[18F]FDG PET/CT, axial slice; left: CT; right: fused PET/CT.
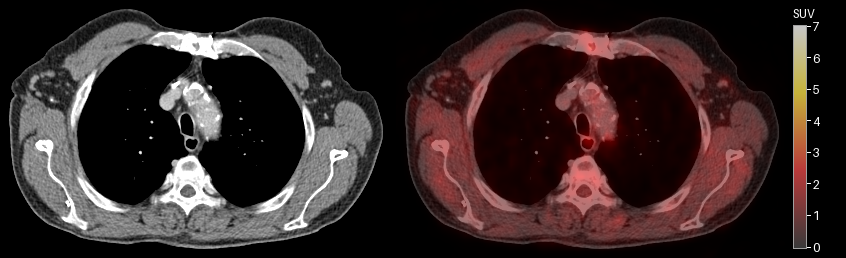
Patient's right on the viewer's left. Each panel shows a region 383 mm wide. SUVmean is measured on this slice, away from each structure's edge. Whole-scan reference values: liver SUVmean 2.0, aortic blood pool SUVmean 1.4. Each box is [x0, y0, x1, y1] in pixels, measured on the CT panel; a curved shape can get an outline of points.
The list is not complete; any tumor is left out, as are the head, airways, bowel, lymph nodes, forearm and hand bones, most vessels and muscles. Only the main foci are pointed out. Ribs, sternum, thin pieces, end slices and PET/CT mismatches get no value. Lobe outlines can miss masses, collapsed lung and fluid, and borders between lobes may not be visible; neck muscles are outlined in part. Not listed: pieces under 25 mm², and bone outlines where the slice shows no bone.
Chest.
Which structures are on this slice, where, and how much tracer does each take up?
| Structure | Location | Uptake |
|---|---|---|
| left lower lobe | [218, 189, 264, 205] | - |
| left upper lobe | [199, 56, 303, 197] | SUVmean 0.4, well below the liver |
| right upper lobe | [79, 46, 189, 203] | SUVmean 0.4, well below the liver |
| aorta | [185, 87, 217, 131] | - |
| left deep back muscles | [191, 207, 226, 231] | SUVmean 1.2 |
| right deep back muscles | [145, 204, 183, 228] | SUVmean 1.0 |
| left scapula | outline 333,149 344,150 347,154 332,164 329,181 308,202 303,214 306,225 286,229 285,224 301,213 309,198 327,180 330,173 329,155 | - |
| right scapula | outline 41,139 50,140 53,144 50,169 64,186 77,215 86,222 85,228 62,218 69,211 65,191 49,173 47,153 36,146 | - |
| sternum | [178, 34, 217, 59] | - |
| vertebrae (parts of two levels) | [179, 156, 198, 163] and [156, 166, 218, 212] | SUVmean 1.7 |
| right ribs | outline 91,75 93,77 86,100 81,107 80,114 71,125 71,113 77,100 77,93 and [163, 174, 170, 188] and outline 79,178 89,184 99,195 124,211 114,211 94,203 85,192 | - |
| left ribs | [242, 46, 261, 58] and [302, 107, 314, 151] and [205, 177, 215, 193] and outline 291,187 290,194 280,206 258,212 261,204 272,200 279,193 | - |